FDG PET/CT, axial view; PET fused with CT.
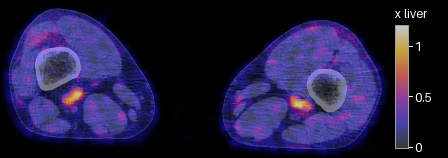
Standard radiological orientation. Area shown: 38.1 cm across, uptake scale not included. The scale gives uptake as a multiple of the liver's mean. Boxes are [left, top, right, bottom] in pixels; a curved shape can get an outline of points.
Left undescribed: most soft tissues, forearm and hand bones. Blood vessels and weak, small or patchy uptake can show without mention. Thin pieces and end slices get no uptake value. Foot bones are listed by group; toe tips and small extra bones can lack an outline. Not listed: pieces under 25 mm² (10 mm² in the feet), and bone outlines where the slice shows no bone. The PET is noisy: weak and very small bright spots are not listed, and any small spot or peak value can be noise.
Thighs.
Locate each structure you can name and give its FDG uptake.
The left femur is at [307, 68, 346, 111], mean uptake 0.1 times the liver's. Right femur, [35, 47, 80, 90], mean uptake 0.1 times the liver's.